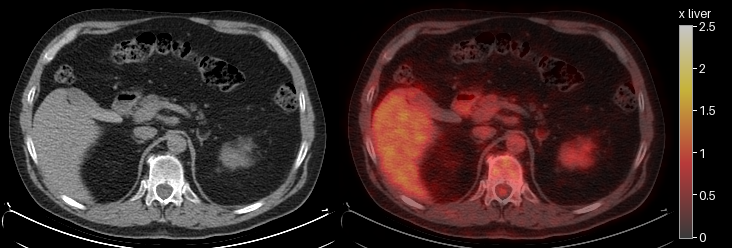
FDG PET/CT, axial slice; left: CT; right: fused PET/CT.
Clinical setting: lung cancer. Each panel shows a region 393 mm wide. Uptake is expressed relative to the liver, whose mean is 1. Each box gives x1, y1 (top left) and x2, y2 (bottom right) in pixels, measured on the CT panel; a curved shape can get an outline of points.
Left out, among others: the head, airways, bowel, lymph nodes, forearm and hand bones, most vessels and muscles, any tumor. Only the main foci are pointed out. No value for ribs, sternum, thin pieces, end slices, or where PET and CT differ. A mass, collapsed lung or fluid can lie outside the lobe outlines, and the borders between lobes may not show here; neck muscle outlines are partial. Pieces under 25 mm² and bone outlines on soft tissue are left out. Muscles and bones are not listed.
Abdomen.
The left adrenal is at x1=196 y1=130 x2=209 y2=145. Right adrenal: x1=132 y1=136 x2=144 y2=143. The gallbladder is at x1=67 y1=87 x2=99 y2=116, about 0.7 x liver. Left kidney: x1=220 y1=141 x2=251 y2=168. The liver is at x1=32 y1=89 x2=100 y2=202, here 1.1 times the whole liver's mean. Pancreas: x1=136 y1=94 x2=167 y2=111 and x1=197 y1=112 x2=204 y2=118 and x1=190 y1=104 x2=196 y2=111. The aorta is at x1=166 y1=132 x2=186 y2=153, about 0.7 x liver. IVC: x1=133 y1=127 x2=157 y2=139. Portal or splenic vein: x1=133 y1=105 x2=158 y2=122 and x1=160 y1=101 x2=190 y2=117.